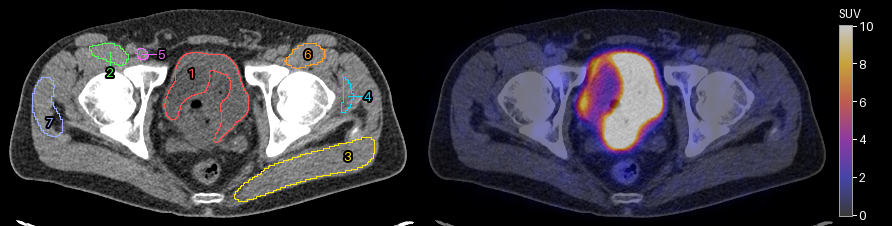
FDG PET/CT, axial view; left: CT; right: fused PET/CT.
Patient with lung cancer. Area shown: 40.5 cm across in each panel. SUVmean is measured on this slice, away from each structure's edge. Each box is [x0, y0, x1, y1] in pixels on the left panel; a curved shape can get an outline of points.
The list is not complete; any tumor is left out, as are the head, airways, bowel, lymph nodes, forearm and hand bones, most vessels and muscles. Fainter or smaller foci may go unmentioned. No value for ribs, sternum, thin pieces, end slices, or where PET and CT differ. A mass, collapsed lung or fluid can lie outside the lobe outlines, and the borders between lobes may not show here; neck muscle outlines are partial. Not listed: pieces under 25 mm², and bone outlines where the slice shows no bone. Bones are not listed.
Pelvis.
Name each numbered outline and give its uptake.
1: urinary bladder, peak over SUV 10, where the scale ends
2: right iliopsoas, SUVmean about 0.7
3: left gluteus maximus, SUVmean about 0.5
4: left gluteus minimus
5: right external iliac or femoral vein
6: left iliopsoas, SUVmean about 0.6
7: right gluteus medius, SUVmean about 0.6
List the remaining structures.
Left external iliac or femoral artery: [278, 45, 288, 55]
Right external iliac or femoral artery: [126, 43, 136, 53]
Left external iliac or femoral vein: [264, 48, 277, 59]
Right gluteus maximus: outline 41,137 100,148 139,163 176,183 183,199 174,202 125,179 49,164 38,150; SUVmean about 0.5
Right gluteus minimus: [60, 96, 79, 125]